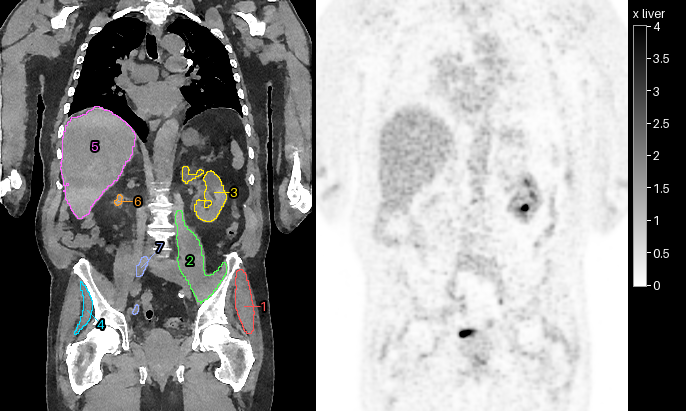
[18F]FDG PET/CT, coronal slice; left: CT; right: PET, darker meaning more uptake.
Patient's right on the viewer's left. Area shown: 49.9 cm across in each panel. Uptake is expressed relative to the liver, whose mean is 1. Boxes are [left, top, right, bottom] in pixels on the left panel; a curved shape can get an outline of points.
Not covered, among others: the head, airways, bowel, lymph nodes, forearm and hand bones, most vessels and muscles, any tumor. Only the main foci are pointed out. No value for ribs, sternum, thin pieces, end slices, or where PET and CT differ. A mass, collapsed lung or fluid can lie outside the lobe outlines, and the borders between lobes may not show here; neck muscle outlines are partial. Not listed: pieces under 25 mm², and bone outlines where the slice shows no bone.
The plane lies in the middle of the trunk.
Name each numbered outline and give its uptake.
1: left gluteus medius, mean uptake 0.2 times the liver's
2: left iliopsoas, mean uptake 0.2 times the liver's
3: left kidney, mean uptake 1.5 times the liver's
4: right gluteus minimus, mean uptake 0.2 times the liver's
5: liver, here 1.1 times the whole liver's mean
6: right kidney
7: right iliac vein, mean uptake 0.8 times the liver's
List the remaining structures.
Left adrenal gland: [180, 147, 185, 154]
Right adrenal gland: [130, 144, 139, 159]
Urinary bladder: [145, 329, 171, 341]; peak above 4 times the liver's mean, the top of the scale
Left lower lobe: outline 185,95 194,100 210,97 211,99 239,102 242,114 231,105 211,105 212,108 194,113 184,121 187,115 186,111 192,104; mean uptake 0.3 times the liver's
Right lower lobe: outline 99,102 108,102 109,104 125,102 132,113 144,121 146,126 145,138 141,139 133,126 122,116 114,113 113,110 103,105 95,105; mean uptake 0.2 times the liver's
Right middle lobe: [68, 77, 125, 114]; mean uptake 0.2 times the liver's
Left upper lobe: [168, 19, 238, 101]; mean uptake 0.2 times the liver's
Right upper lobe: [79, 16, 144, 80]; mean uptake 0.2 times the liver's
Spleen: [231, 140, 243, 168]
Stomach: [182, 127, 204, 144]; mean uptake 0.8 times the liver's
Left atrium: [134, 81, 177, 113]; mean uptake 0.8 times the liver's
Aorta: [152, 119, 178, 180] and [163, 34, 183, 53]; mean uptake 0.8 times the liver's
Left iliac artery: [169, 260, 179, 270]
Right iliac artery: [129, 281, 140, 295]; mean uptake 0.8 times the liver's
Right external iliac artery: [127, 307, 132, 314]
Left iliac vein: outline 151,259 158,261 168,259 168,263 175,273 187,281 190,290 189,299 186,298 180,284 152,273 149,266; mean uptake 0.8 times the liver's
Portal and splenic vein: [207, 155, 210, 160]
Pulmonary artery: [132, 64, 156, 80] and [167, 56, 184, 71]; mean uptake 0.9 times the liver's
Right gluteus medius: [58, 276, 79, 341]; mean uptake 0.2 times the liver's
Left gluteus minimus: [225, 285, 241, 334]; mean uptake 0.3 times the liver's
Right iliopsoas: outline 139,220 142,226 140,258 135,265 125,303 120,310 115,310 94,283 91,266 98,274 111,281 115,270 116,252 120,247 131,244 135,239 136,226; mean uptake 0.2 times the liver's
Left ilium and acetabulum: outline 233,251 237,252 242,263 238,264 226,286 223,300 223,314 226,323 223,326 211,326 201,333 199,340 203,342 206,348 193,349 192,344 196,333 198,309 221,283 227,271 226,256; mean uptake 0.4 times the liver's
Left inferior pubic (ischiopubic) ramus: [175, 365, 183, 381]
Right ilium and acetabulum: outline 80,257 88,261 92,281 99,293 104,297 104,300 112,309 120,312 123,316 127,349 123,349 120,335 116,335 112,330 95,328 93,324 93,300 85,282 75,273 73,268; mean uptake 0.4 times the liver's
Right inferior pubic (ischiopubic) ramus: [140, 366, 146, 383]
Left femur: [202, 325, 254, 390]; mean uptake 0.3 times the liver's
Right femur: [66, 326, 118, 394]; mean uptake 0.3 times the liver's
Left humerus: [287, 150, 300, 203]; mean uptake 0.2 times the liver's
Right humerus: [9, 169, 20, 188]; mean uptake 0.2 times the liver's
Left scapula: [238, 11, 265, 34]; mean uptake 0.4 times the liver's
Right scapula: [51, 4, 76, 26]; mean uptake 0.4 times the liver's
Vertebrae (parts of six levels): [149, 0, 162, 4] and [147, 2, 167, 19] and [154, 20, 160, 23] and [152, 194, 169, 204] and [149, 209, 172, 225] and [147, 230, 173, 248]; mean uptake 0.5 times the liver's
Right ribs: outline 129,6 136,7 137,9 138,6 146,6 146,13 141,10 130,10 125,14 112,18 112,16 117,12 126,9 and [89, 27, 100, 33] and [80, 44, 87, 50] and [77, 56, 82, 63] and [73, 70, 79, 79] and [68, 87, 73, 95] and [63, 104, 69, 113] and [58, 125, 62, 138] and [57, 150, 60, 158] and [56, 181, 61, 189]
Left ribs: outline 177,5 180,5 192,15 198,17 199,21 190,18 181,11 171,11 168,13 167,10 169,7 and [211, 29, 222, 38] and [225, 45, 231, 51] and [230, 60, 235, 66] and [233, 74, 239, 80] and [237, 89, 243, 98] and [242, 105, 246, 114] and [246, 125, 249, 135] and [249, 147, 253, 158] and [249, 175, 253, 184]
On PET there is increased uptake at [143, 329, 158, 338], in or next to the urinary bladder (peak above 4 times the liver's mean, the top of the scale). On PET there is increased uptake at [201, 204, 212, 213], [208, 180, 212, 185] and [214, 192, 218, 196], in or next to the left kidney (brightest of these: peak above 4 times the liver's mean, the top of the scale).